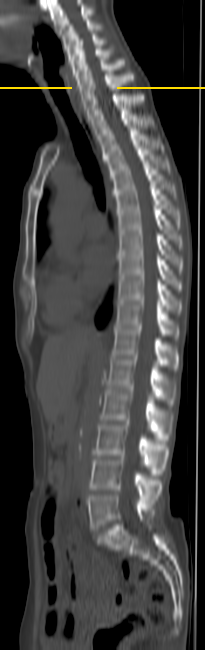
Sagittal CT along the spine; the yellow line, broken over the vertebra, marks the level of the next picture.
The slice is at C7.
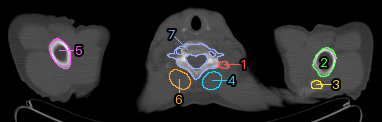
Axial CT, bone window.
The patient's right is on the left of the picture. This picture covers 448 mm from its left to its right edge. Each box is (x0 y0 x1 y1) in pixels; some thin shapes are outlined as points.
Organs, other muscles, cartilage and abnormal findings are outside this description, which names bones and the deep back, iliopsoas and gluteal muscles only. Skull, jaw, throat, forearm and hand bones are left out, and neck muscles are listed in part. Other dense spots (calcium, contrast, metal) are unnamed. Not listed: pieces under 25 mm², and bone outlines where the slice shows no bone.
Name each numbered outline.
1: T1 vertebra
2: left humerus
3: left scapula
4: left deep back muscles
5: right humerus
6: right deep back muscles
7: C7 vertebra
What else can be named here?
Part of C6: (188 42 200 43)